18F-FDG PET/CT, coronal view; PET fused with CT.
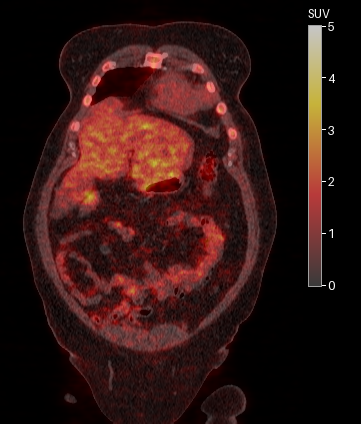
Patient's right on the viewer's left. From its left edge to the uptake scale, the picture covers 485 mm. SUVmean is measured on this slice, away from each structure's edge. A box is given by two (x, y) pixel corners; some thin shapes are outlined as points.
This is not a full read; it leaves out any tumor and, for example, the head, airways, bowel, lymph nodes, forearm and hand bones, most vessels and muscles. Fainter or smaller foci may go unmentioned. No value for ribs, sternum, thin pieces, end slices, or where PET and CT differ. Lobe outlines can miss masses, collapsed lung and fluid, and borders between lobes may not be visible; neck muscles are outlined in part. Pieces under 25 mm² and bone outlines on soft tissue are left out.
The plane lies in the front part of the trunk.
Outlined structures:
Liver: (49, 98)-(193, 219); SUVmean about 2.0
Right middle lobe: (91, 68)-(151, 102); SUVmean about 0.5, well below the liver
Stomach: (130, 173)-(184, 194); SUVmean about 1.5, below the liver
Myocardium: (197, 92)-(208, 106)
Right ventricle: (159, 75)-(195, 113); SUVmean about 1.2, below the liver
Sternum: (144, 53)-(162, 68)
Right ribs: (102, 62)-(114, 70) and (91, 77)-(99, 85) and (83, 96)-(90, 104) and (71, 122)-(78, 128)
Left ribs: (193, 64)-(202, 72) and (207, 83)-(214, 91) and (216, 103)-(225, 113) and (229, 128)-(235, 138)